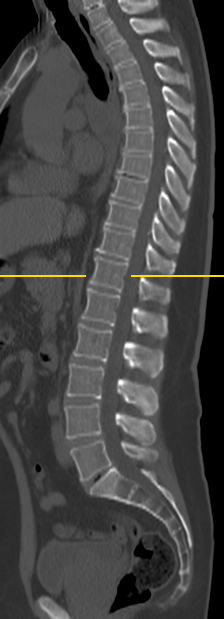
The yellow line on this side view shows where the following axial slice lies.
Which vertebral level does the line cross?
The line crosses the T12 vertebral body.
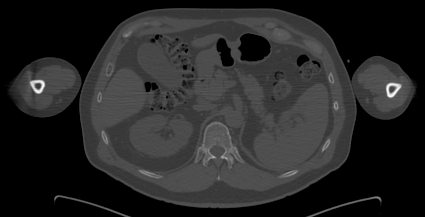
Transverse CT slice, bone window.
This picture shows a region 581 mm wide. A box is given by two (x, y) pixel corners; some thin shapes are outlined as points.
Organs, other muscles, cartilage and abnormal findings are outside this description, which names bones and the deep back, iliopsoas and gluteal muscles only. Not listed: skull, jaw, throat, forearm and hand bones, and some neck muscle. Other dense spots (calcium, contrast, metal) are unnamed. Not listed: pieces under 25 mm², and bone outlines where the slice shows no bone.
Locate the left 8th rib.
At (328, 73)-(333, 83).
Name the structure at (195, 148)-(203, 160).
Right 12th rib.
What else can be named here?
Left 12th rib: (232, 147)-(244, 162)
Right 8th rib: (106, 63)-(112, 75)
Left 10th rib: (322, 139)-(329, 151)
Right deep back muscles: (167, 165)-(214, 189)
Left deep back muscles: (223, 165)-(270, 188)
Right 10th rib: (102, 131)-(107, 143)
Left 11th rib: (279, 171)-(296, 177)
Right 11th rib: (138, 169)-(162, 177)
Left humerus: (386, 82)-(401, 97)
Left 9th rib: (334, 101)-(337, 109)
T12 vertebra: (202, 122)-(233, 167)
Right 9th rib: (98, 93)-(100, 102)
Right humerus: (29, 79)-(45, 93)